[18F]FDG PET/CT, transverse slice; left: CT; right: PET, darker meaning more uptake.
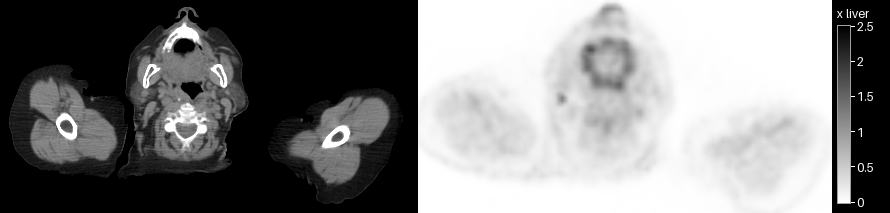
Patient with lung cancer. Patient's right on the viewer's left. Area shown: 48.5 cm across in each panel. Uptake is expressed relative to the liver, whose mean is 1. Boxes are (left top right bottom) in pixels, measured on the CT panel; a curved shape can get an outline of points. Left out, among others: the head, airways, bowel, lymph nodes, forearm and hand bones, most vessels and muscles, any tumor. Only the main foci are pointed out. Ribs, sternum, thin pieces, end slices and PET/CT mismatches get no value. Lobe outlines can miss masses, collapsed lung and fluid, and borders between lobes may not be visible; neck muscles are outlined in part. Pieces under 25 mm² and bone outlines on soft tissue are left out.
Level of the middle cervical spine.
Structures:
- Left humerus: (323 124 350 147); mean uptake 0.5 times the liver's
- Right humerus: (56 112 76 138); mean uptake 0.5 times the liver's
- Cervical vertebrae (parts of three levels): (181 103 192 110) and (165 111 208 132) and (176 126 201 150)
There is a focus of increased uptake at the level of the middle of the neck, over 4 cm in front of the spine (peak uptake 1.7 times the liver's mean), at (168 46 176 53).